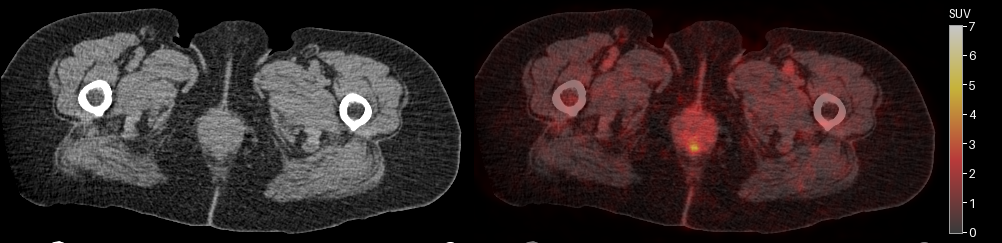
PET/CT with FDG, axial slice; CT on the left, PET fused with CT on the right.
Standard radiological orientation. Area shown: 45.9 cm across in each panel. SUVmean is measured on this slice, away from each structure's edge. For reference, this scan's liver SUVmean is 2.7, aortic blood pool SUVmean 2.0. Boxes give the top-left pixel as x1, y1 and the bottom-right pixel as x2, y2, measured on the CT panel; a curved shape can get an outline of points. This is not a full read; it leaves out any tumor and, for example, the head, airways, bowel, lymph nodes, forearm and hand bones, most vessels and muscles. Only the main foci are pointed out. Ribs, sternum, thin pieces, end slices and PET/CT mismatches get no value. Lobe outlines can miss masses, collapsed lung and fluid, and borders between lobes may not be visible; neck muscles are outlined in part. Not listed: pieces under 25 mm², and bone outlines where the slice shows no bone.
Upper thighs.
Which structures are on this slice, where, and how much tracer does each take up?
[{"structure": "left gluteus maximus", "location": "x1=272 y1=143 x2=374 y2=199", "uptake": "SUVmean about 0.6"}, {"structure": "right gluteus maximus", "location": "x1=66 y1=132 x2=156 y2=182", "uptake": "SUVmean about 0.5"}, {"structure": "left femur", "location": "x1=339 y1=93 x2=371 y2=131", "uptake": "SUVmean about 0.9"}, {"structure": "right femur", "location": "x1=78 y1=80 x2=111 y2=116", "uptake": "SUVmean about 1.1"}]